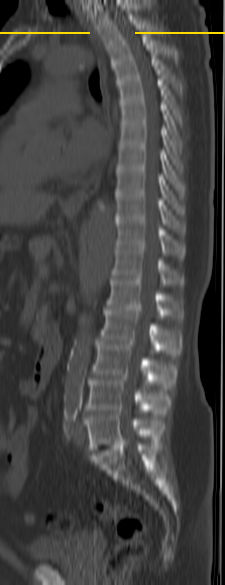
Sagittal CT along the spine; the yellow line, broken over the vertebra, marks the level of the next picture.
Level: T2.
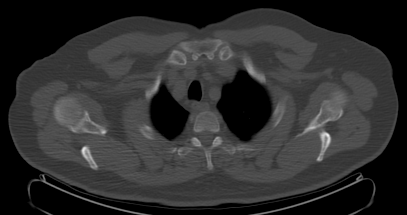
Axial CT, bone window.
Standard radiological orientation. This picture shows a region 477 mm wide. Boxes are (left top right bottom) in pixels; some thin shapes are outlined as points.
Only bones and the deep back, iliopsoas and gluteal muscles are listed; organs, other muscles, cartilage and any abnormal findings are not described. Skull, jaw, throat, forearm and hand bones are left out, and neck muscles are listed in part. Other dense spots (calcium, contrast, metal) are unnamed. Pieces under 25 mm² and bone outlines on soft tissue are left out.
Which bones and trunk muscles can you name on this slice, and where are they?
| Structure | Location |
|---|---|
| T2 vertebra | (194 112 218 131) and (205 150 212 169) |
| part of T3 | (178 147 191 155) and (223 145 234 153) and (192 137 200 145) and (213 137 220 145) |
| left 1st rib | (244 59 264 82) |
| left 2nd rib | (273 103 283 127) |
| right 1st rib | (146 76 159 99) |
| right 2nd rib | (141 125 153 139) |
| sternum | (179 39 224 58) |
| left clavicle | (218 45 235 60) |
| right clavicle | (164 49 186 65) |
| left humerus | (325 90 348 111) |
| right humerus | (53 96 85 129) |
| left scapula | outline 323,101 339,108 342,114 324,126 331,142 323,157 318,160 321,143 317,133 313,131 302,134 |
| right scapula | (71 112 106 135) and (80 145 97 168) |
| left deep back muscles | (213 149 239 169) |
| right deep back muscles | (177 149 204 171) |